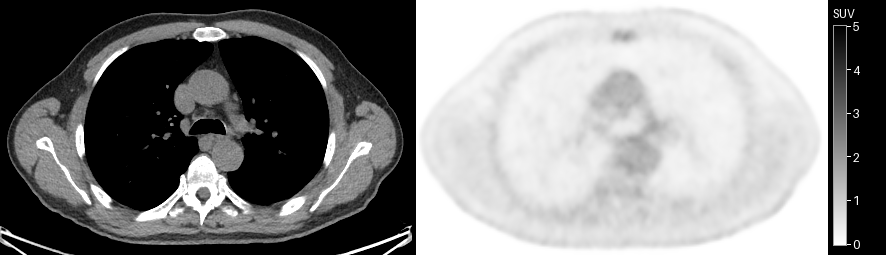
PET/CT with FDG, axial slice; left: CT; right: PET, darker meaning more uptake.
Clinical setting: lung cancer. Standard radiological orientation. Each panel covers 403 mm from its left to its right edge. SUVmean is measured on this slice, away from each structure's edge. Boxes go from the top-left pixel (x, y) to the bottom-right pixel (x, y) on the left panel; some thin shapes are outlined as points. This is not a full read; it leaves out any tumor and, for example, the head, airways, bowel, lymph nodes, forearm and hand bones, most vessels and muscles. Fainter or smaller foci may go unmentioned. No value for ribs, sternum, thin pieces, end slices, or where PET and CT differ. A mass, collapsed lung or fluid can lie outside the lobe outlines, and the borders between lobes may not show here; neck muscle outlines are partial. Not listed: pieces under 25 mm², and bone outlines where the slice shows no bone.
Chest.
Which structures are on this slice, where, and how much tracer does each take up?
| Structure | Location | Uptake |
|---|---|---|
| left lower lobe | (229, 160) to (289, 205) | SUVmean 0.5 |
| right lower lobe | (140, 176) to (179, 209) | - |
| left upper lobe | (220, 36) to (328, 196) | SUVmean 0.3 |
| right upper lobe | (84, 40) to (212, 209) | SUVmean 0.4 |
| aorta | (189, 70) to (228, 103) and (212, 138) to (243, 171) | SUVmean 1.4 |
| left deep back muscles | (207, 210) to (244, 229) | SUVmean 0.8 |
| right deep back muscles | (168, 209) to (197, 227) | SUVmean 0.9 |
| left scapula | outline (362, 142) (370, 144) (368, 151) (351, 160) (337, 183) (312, 209) (321, 193) (338, 178) (356, 146) | - |
| right scapula | outline (41, 138) (50, 140) (58, 161) (66, 168) (73, 182) (86, 194) (89, 202) (71, 183) (54, 156) (37, 145) (37, 141) | - |
| sternum | (193, 27) to (225, 40) | - |
| vertebrae (parts of two levels) | (188, 156) to (219, 179) and (185, 184) to (222, 204) and (186, 199) to (221, 221) and (171, 208) to (180, 215) and (226, 208) to (235, 214) | - |
| right ribs | (94, 49) to (125, 84) and (77, 126) to (84, 157) and outline (183, 176) (186, 191) (163, 216) (137, 219) (139, 215) (167, 200) (177, 190) and (92, 186) to (110, 207) | - |
| left ribs | (302, 56) to (326, 88) and (324, 136) to (333, 166) and (219, 179) to (246, 209) and (279, 199) to (302, 215) | - |